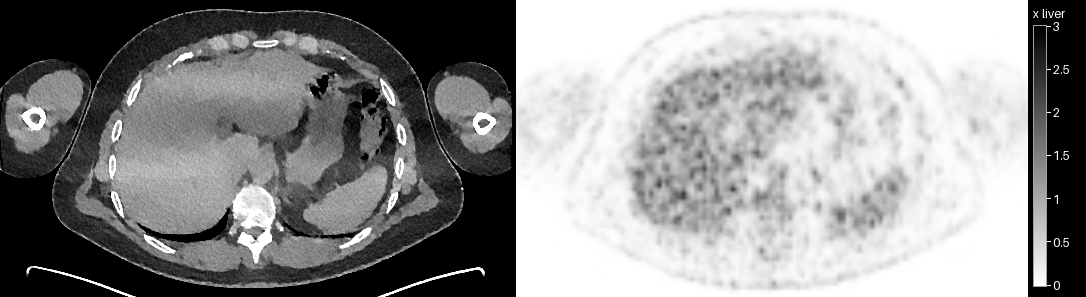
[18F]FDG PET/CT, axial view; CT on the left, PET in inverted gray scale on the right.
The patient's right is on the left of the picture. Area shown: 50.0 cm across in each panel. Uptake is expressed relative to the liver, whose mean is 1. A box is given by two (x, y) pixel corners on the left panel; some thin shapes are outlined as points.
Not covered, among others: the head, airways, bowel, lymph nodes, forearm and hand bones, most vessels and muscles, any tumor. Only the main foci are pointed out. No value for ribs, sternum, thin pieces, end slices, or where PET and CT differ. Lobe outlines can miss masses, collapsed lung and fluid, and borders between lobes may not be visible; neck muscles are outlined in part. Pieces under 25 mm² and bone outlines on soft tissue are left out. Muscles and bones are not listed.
Level of the lung bases and upper abdomen.
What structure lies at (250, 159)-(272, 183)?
Aorta, mean uptake 0.9 times the liver's.
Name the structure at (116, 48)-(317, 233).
Liver, here 1.0 times the whole liver's mean.
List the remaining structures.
Spleen: (305, 167)-(387, 233); mean uptake 0.9 times the liver's
Stomach: (288, 70)-(347, 183); mean uptake 0.5 times the liver's
Right lower lobe: outline (224, 216) (226, 216) (225, 226) (211, 238) (179, 241) (153, 235) (157, 233) (161, 236) (188, 236) (203, 233) (214, 228)
Inferior vena cava: (230, 160)-(240, 170)
Portal and splenic vein: (213, 124)-(228, 135)